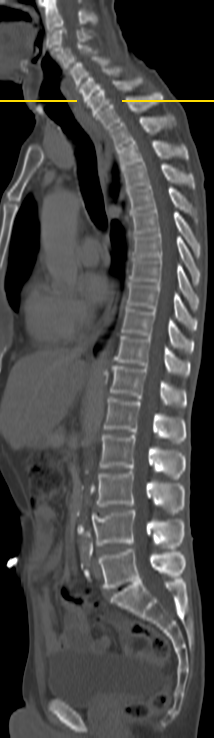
The yellow line on this side view shows where the following axial slice lies.
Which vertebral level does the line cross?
Level: C7.
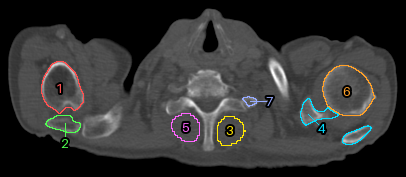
Axial CT, bone window.
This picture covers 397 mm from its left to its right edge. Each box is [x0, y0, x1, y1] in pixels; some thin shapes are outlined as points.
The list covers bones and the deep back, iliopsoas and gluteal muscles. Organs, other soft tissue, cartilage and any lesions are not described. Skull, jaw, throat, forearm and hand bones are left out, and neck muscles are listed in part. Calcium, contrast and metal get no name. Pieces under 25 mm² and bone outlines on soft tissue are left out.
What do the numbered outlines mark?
1: right humerus
2: right scapula
3: left deep back muscles (part)
4: left scapula
5: right deep back muscles (part)
6: left humerus
7: left 1st rib
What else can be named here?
Part of C6: [198, 70, 214, 74]
C7 vertebra: [167, 72, 230, 95]
Part of T1: outline 181,96 190,98 201,112 213,112 224,98 239,99 245,111 221,111 211,130 213,149 204,149 204,121 193,106 167,114 167,102 177,101
Left clavicle: [268, 57, 288, 101]
Right clavicle: [82, 105, 122, 137]